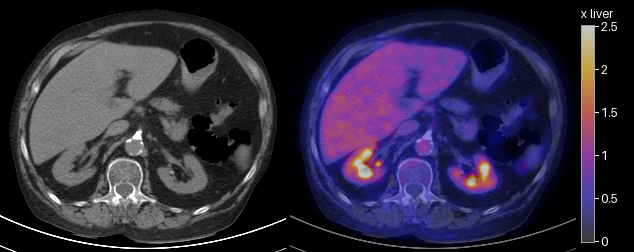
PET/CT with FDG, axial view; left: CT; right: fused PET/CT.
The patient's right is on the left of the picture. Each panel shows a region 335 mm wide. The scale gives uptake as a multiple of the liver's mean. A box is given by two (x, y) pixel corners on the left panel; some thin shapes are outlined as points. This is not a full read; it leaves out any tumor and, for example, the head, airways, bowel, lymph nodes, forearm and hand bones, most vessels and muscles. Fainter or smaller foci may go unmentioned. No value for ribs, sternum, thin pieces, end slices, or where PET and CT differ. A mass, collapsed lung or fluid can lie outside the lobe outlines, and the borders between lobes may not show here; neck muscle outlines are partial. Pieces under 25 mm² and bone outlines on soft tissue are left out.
Abdomen.
Outlined structures:
Right adrenal gland: (92, 135)-(105, 153)
Left kidney: (157, 155)-(206, 193); mean uptake 1.4 times the liver's
Right kidney: (52, 145)-(95, 185); mean uptake 1.6 times the liver's
Liver: (29, 43)-(177, 163); mean uptake on this slice 1.0 times the whole liver's mean
Pancreas: (168, 120)-(188, 142) and (151, 99)-(178, 112); mean uptake 0.6 times the liver's
Spleen: (234, 144)-(250, 169)
Stomach: (182, 39)-(217, 93); mean uptake 0.3 times the liver's
Aorta: (124, 138)-(144, 154); mean uptake 0.9 times the liver's
Inferior vena cava: (106, 120)-(128, 135); mean uptake 0.7 times the liver's
Portal and splenic vein: (160, 117)-(169, 133)
Left deep back muscles: (131, 205)-(179, 227); mean uptake 0.3 times the liver's
Right deep back muscles: (66, 205)-(120, 225); mean uptake 0.4 times the liver's
Right psoas: (99, 181)-(103, 187)
Vertebra: (95, 159)-(154, 205); mean uptake 0.6 times the liver's
Right ribs: (21, 138)-(27, 158) and (48, 192)-(59, 204) and (74, 202)-(85, 205)
Left ribs: (244, 164)-(256, 181) and (194, 206)-(208, 214) and (170, 208)-(181, 211)
On PET there is increased uptake at (177, 177)-(185, 185) and (190, 164)-(198, 178), in or next to the left kidney (highest among them: peak above 2.5 times the liver's mean, the top of the scale). Increased uptake in or close to the right kidney lies at (64, 149)-(81, 177); peak above 2.5 times the liver's mean, the top of the scale.